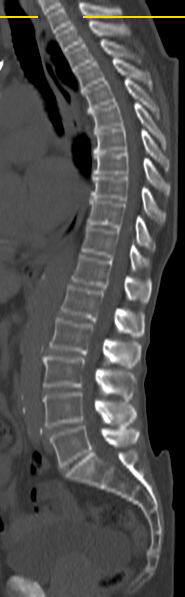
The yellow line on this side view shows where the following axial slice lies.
The line crosses the T1 vertebral body.
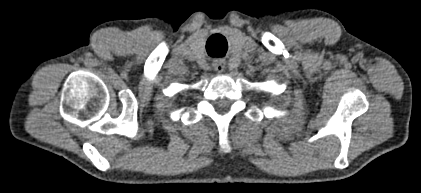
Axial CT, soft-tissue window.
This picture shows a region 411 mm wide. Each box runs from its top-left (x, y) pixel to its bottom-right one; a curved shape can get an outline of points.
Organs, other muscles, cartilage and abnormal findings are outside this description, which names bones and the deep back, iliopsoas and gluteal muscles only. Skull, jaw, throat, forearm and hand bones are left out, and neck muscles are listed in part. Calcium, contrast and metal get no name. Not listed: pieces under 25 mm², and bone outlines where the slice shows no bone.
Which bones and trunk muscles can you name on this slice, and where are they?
The T1 vertebra is at outline (236, 102) (243, 102) (244, 107) (229, 120) (229, 150) (225, 152) (219, 144) (216, 122) (207, 113) (201, 112) (199, 105) (212, 106) (217, 114) (223, 116) and (204, 77) to (241, 98). Part of T2 at (182, 106) to (201, 124) and (245, 106) to (261, 119) and (199, 102) to (210, 105). Left 1st rib: (241, 81) to (284, 93). Left 2nd rib at (262, 107) to (281, 116). Right 1st rib at (164, 83) to (186, 95). Right 2nd rib at (171, 110) to (185, 119). Left clavicle at (262, 32) to (288, 57). Right clavicle: (144, 42) to (168, 84). Right humerus: (59, 71) to (109, 128). The left scapula is at outline (349, 89) (364, 95) (367, 108) (351, 122) (347, 165) (340, 168) (335, 161) (341, 143) (335, 135) (310, 141) (309, 138) (335, 112) (341, 96). The right scapula is at (87, 90) to (137, 136) and (83, 143) to (108, 170). Left deep back muscles: (230, 117) to (258, 149). Right deep back muscles at (187, 119) to (215, 150).